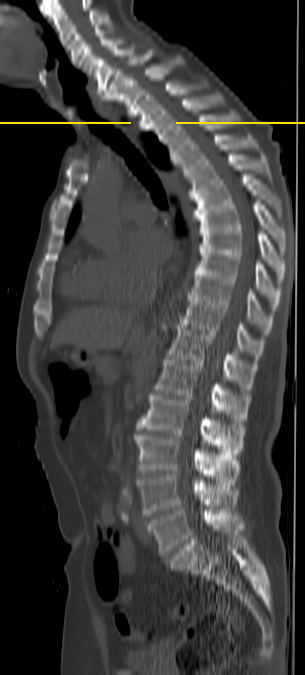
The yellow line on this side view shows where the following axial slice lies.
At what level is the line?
The line runs through the body of T2.
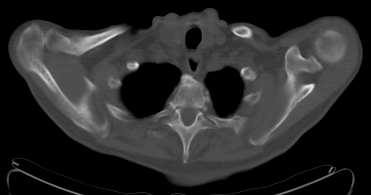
Axial CT, bone window.
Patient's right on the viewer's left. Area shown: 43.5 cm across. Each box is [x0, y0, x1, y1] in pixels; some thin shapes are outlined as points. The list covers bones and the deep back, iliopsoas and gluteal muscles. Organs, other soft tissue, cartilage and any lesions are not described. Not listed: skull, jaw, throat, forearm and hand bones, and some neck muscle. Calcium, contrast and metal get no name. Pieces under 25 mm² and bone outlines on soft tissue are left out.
Labeled structures:
Part of T1: [182, 75, 198, 84]
T2 vertebra: [173, 82, 204, 107]
Part of T3: outline 177,109 180,110 180,120 185,126 191,125 197,113 201,112 216,127 201,129 192,137 185,160 181,137 162,122 162,119 170,117
Left 1st rib: [240, 66, 255, 80]
Left 2nd rib: [244, 91, 261, 104]
Left 3rd rib: outline 204,108 206,108 207,114 219,119 234,117 247,121 237,131 208,119
Right 1st rib: [127, 62, 138, 69]
Right 2nd rib: [108, 77, 120, 89]
Right 3rd rib: [107, 104, 125, 120] and [159, 104, 173, 115]
Left clavicle: [233, 26, 252, 38]
Right clavicle: [45, 29, 121, 55]
Left humerus: [315, 30, 346, 62]
Left scapula: outline 293,45 301,57 306,59 313,56 321,65 318,70 303,71 298,75 300,83 313,83 314,88 279,128 262,143 254,143 253,139 263,135 279,120 286,105 283,93 288,77 285,56
Right scapula: outline 34,26 44,34 41,60 60,89 72,101 76,101 86,90 86,79 95,86 96,93 91,95 90,106 98,123 107,122 104,135 98,130 87,129 76,123 59,105 44,81 25,65 19,44 25,31
Left deep back muscles: [192, 130, 220, 154]
Right deep back muscles: [148, 127, 180, 155]